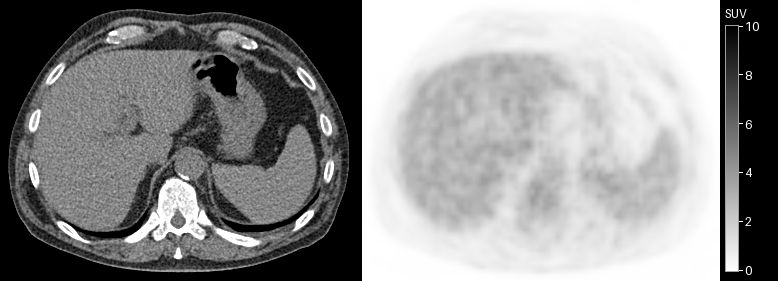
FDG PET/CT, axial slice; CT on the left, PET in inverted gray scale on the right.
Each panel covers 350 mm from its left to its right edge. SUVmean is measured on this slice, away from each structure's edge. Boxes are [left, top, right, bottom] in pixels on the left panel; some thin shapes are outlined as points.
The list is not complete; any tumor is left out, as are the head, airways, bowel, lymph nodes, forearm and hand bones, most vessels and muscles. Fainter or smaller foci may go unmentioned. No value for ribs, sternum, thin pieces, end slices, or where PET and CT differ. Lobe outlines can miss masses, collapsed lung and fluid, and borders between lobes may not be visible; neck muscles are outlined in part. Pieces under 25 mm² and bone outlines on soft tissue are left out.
Lower chest and upper abdomen.
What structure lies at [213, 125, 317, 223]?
Spleen, SUVmean about 2.6.
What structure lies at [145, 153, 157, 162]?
Inferior vena cava.
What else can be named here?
Aorta: [175, 151, 204, 178]; SUVmean about 2.5
Left lower lobe: [231, 217, 294, 230]
Stomach: [190, 53, 264, 158]; SUVmean about 1.5
Portal and splenic vein: [121, 100, 135, 133]
Right lower lobe: [93, 222, 140, 236]
Right ribs: [47, 63, 64, 82] and [30, 110, 40, 130] and [30, 162, 38, 186] and outline 153,212 158,219 156,226 135,241 124,241 128,236 138,231 149,220 and [58, 220, 86, 241]
Liver: [34, 50, 207, 230]; SUVmean about 2.8
Right deep back muscles: [122, 237, 174, 258]; SUVmean about 0.9
Left deep back muscles: [184, 236, 238, 258]; SUVmean about 0.9
Vertebrae (parts of two levels): [151, 179, 204, 239] and [175, 248, 180, 258]; SUVmean about 2.9
Left ribs: [296, 67, 314, 89] and [321, 114, 331, 135] and [324, 160, 332, 181] and [295, 210, 314, 229] and outline 201,211 213,227 238,236 250,237 260,243 245,246 222,237 210,226 204,226 199,222